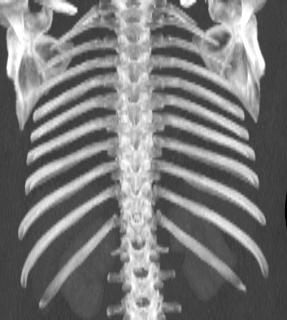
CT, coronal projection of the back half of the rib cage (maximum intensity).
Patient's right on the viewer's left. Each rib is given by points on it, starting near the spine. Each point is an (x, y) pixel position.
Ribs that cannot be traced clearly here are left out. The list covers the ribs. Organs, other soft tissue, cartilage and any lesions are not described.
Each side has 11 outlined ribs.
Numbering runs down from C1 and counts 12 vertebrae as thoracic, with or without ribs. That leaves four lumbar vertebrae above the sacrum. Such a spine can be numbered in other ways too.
Right 1st rib: (104, 10) (83, 19)
Right 2nd rib: (103, 22) (83, 29) (63, 38)
Right 3rd rib: (104, 43) (84, 47)
Right 4th rib: (105, 61) (84, 66) (63, 77)
Right 5th rib: (105, 78) (84, 86) (63, 99)
Right 6th rib: (105, 99) (84, 106) (63, 117)
Right 7th rib: (105, 121) (85, 128) (64, 139)
Right 8th rib: (106, 144) (86, 152) (65, 163)
Right 9th rib: (107, 167) (86, 178) (65, 192)
Right 10th rib: (107, 193) (87, 206) (67, 221)
Right 11th rib: (109, 225) (89, 246) (70, 265)
Left 1st rib: (162, 8) (183, 15)
Left 2nd rib: (162, 21) (183, 25)
Left 3rd rib: (163, 41) (183, 44)
Left 4th rib: (163, 60) (184, 65) (205, 73)
Left 5th rib: (163, 80) (184, 84) (205, 93)
Left 6th rib: (163, 98) (184, 104) (205, 113)
Left 7th rib: (164, 118) (184, 124) (206, 133)
Left 8th rib: (164, 142) (186, 148) (206, 157)
Left 9th rib: (165, 166) (186, 175) (207, 185)
Left 10th rib: (165, 193) (187, 203) (208, 215)
Left 11th rib: (167, 223) (189, 242) (211, 257)